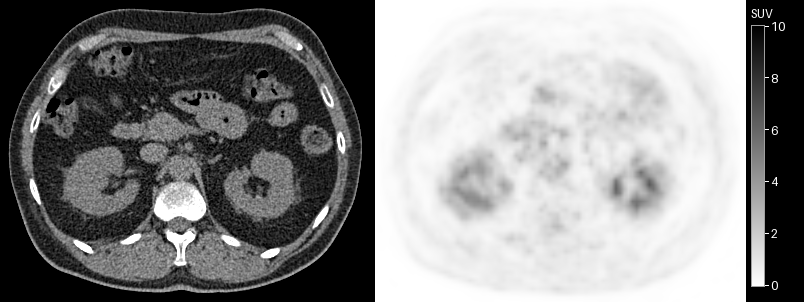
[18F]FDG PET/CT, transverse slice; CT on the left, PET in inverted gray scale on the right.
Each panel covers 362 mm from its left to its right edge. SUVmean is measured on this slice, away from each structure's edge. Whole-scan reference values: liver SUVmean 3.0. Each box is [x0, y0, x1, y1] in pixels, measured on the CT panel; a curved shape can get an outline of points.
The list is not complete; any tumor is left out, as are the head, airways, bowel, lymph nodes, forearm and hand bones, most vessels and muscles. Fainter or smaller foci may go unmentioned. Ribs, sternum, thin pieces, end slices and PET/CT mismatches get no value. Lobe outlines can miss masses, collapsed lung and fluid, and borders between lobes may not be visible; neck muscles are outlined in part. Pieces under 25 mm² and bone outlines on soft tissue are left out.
Abdominal level.
| Structure | Location | Uptake |
|---|---|---|
| left adrenal gland | [209, 155, 221, 163] | - |
| left kidney | [223, 150, 295, 217] | SUVmean 3.1, similar to the liver |
| right kidney | [65, 147, 138, 215] | SUVmean 3.0, similar to the liver |
| pancreas | [143, 112, 181, 140] | SUVmean 2.1, below the liver |
| aorta | [168, 155, 196, 178] | SUVmean 2.4, below the liver |
| inferior vena cava | [140, 144, 167, 161] | SUVmean 1.9, below the liver |
| portal and splenic vein | [179, 125, 196, 134] | - |
| left deep back muscles | [188, 236, 261, 277] | SUVmean 0.8 |
| right deep back muscles | [94, 239, 173, 275] | SUVmean 0.7 |
| vertebra | [154, 192, 205, 220] and [168, 232, 193, 265] | SUVmean 1.0 |
| right ribs | [49, 78, 59, 91] and [31, 112, 39, 131] and [29, 179, 39, 203] and [122, 234, 140, 243] and [74, 239, 91, 252] | - |
| left ribs | [320, 84, 331, 106] and [337, 132, 344, 152] and [314, 205, 328, 226] and [223, 236, 239, 245] and [262, 249, 279, 257] | - |
On PET there is increased uptake at [238, 180, 245, 194], [256, 198, 269, 208] and [263, 170, 280, 191], in or next to the left kidney (highest among them: peak SUV 6.4 in this picture).